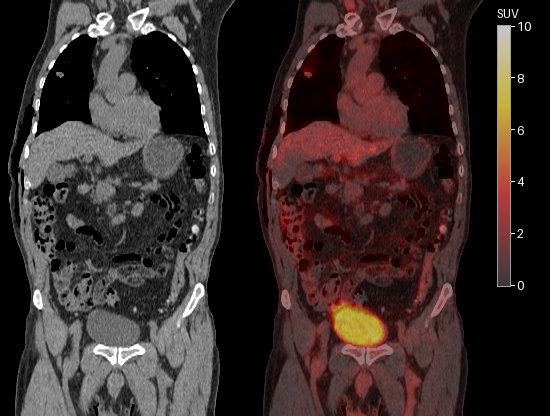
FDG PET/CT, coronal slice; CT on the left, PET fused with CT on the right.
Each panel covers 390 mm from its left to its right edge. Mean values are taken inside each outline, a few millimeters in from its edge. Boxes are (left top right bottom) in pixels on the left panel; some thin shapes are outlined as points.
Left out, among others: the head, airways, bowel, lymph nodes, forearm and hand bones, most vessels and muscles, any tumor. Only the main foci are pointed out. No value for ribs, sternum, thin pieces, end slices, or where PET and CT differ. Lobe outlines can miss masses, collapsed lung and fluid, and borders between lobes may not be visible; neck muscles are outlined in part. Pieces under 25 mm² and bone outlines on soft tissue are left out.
The plane lies in the middle of the trunk.
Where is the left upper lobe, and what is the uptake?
At (131 32 201 130); SUVmean 0.4, well below the liver.
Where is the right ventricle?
At (113 107 120 130).
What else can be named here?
Right femoral artery: (64 360 68 366)
Right upper lobe: (46 36 94 83); SUVmean 0.5, well below the liver
Myocardium: outline 132,94 145,94 157,103 160,112 160,125 155,134 142,136 141,138 125,134 121,126 119,111 122,112 126,125 133,131 148,131 155,123 155,112 152,107 145,100 133,100 130,98; SUVmean 1.2, below the liver
Left pubic bone: (118 343 145 364); SUVmean 1.6
Right middle lobe: (37 81 92 132); SUVmean 0.4, well below the liver
Aorta: (97 45 126 102); SUVmean 1.8, similar to the liver
Right clavicle: (97 13 110 27); SUVmean 1.5
Stomach: (142 137 183 177); SUVmean 0.8, below the liver
Left external iliac or femoral vein: (149 326 156 342)
Right ribs: (88 24 93 36) and (72 34 77 38) and (60 45 65 51) and (48 60 53 68) and (40 79 44 87) and (35 99 39 110) and (32 122 36 132) and (25 146 28 156) and (24 176 28 186)
Left lower lobe: outline 198,122 201,122 206,138 199,134 165,132 179,131
Right external iliac or femoral artery: (70 319 78 333)
Gallbladder: (46 161 64 183); SUVmean 1.0, below the liver
Left gluteus minimus: (194 302 201 312)
Right iliopsoas: (43 307 70 355); SUVmean 0.8
Left iliac or femoral artery: (148 320 156 329)
Portal and splenic vein: (97 180 114 192) and (131 182 141 186) and (83 156 91 160)
Right ilium: (34 289 42 308); SUVmean 1.4
Left ventricle: (119 97 154 130); SUVmean 1.7, similar to the liver
Right external iliac or femoral vein: (71 324 82 364)
Left ribs: (145 24 155 33) and (168 34 175 40) and (183 49 189 55) and (193 66 196 74) and (197 82 200 93) and (201 105 204 113) and (204 122 208 134) and (209 142 214 153) and (211 165 214 175) and (209 193 212 201)
Pulmonary artery: (119 73 134 89); SUVmean 1.9, similar to the liver
Pancreas: (91 186 112 203) and (142 180 159 190); SUVmean 1.3, below the liver
Right atrium: (86 86 116 132); SUVmean 1.5, below the liver
Left ilium: outline 196,283 201,283 203,293 189,314 180,320 177,327 177,320 189,303; SUVmean 1.5
Urinary bladder: (89 315 138 346); peak SUV 7.9 in this picture
Liver: (27 122 146 188); SUVmean 2.0
Left iliopsoas: (158 290 190 366); SUVmean 0.9
Sternum: (103 22 113 33)
Left clavicle: (128 7 148 29); SUVmean 1.3
Right pubic bone: (93 343 115 364); SUVmean 1.5
On PET there is increased uptake at (83 302 135 346), in or next to the urinary bladder (peak SUV 8.0 in this picture).
There is a focus of increased uptake in the lower neck, right of the midline (peak SUV 3.1 in this picture), at (101 4 104 8).